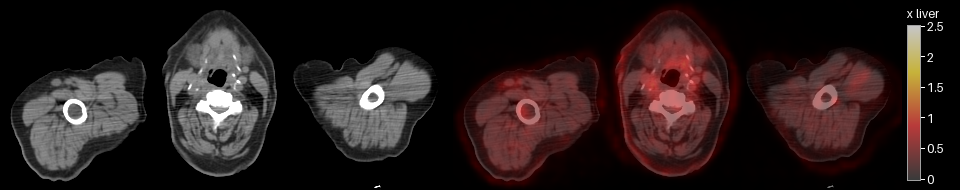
FDG PET/CT, axial view; CT on the left, PET fused with CT on the right.
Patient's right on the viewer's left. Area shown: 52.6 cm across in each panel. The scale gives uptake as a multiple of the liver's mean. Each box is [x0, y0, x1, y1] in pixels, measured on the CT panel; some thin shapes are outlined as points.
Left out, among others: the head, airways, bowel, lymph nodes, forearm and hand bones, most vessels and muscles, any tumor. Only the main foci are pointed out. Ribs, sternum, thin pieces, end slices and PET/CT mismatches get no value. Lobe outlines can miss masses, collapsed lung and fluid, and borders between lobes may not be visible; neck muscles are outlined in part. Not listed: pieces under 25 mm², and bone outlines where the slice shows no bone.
The slice passes through the middle of the neck.
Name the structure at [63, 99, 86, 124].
Right humerus, about 0.5 x liver.
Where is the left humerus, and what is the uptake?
At [360, 85, 384, 108]; about 0.3 x liver.
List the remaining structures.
Cervical vertebrae (parts of two levels): [210, 91, 226, 100] and outline 209,93 218,101 222,101 229,94 233,103 238,101 241,105 239,112 227,115 214,129 213,117 208,112 196,109 200,100 207,100